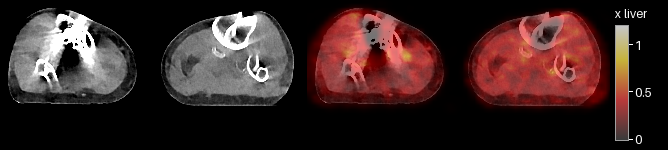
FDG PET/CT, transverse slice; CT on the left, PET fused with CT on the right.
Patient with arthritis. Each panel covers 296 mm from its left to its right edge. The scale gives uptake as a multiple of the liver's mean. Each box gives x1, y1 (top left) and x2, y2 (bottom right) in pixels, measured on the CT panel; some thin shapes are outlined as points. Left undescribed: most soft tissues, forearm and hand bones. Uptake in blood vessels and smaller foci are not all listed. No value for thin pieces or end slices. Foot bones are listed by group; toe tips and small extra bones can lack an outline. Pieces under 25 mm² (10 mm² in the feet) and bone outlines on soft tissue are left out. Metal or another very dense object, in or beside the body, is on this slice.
Lower legs.
Outlined structures:
Left fibula: x1=247 y1=55 x2=269 y2=80; mean uptake 0.3 times the liver's
Right fibula: x1=35 y1=58 x2=55 y2=80; mean uptake 0.3 times the liver's
Left tibia: x1=213 y1=13 x2=256 y2=49; mean uptake 0.1 times the liver's
Right tibia: x1=44 y1=13 x2=94 y2=62; mean uptake 0.2 times the liver's